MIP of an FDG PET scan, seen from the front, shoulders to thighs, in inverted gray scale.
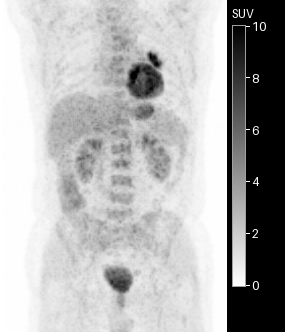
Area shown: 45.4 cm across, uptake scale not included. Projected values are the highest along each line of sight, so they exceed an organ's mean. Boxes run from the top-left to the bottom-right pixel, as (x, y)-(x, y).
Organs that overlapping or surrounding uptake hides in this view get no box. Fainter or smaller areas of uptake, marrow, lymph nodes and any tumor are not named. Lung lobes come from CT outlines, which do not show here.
[{"structure": "heart", "location": "(92, 56)-(164, 108)", "uptake": "peak over SUV 10, where the scale ends"}, {"structure": "liver", "location": "(45, 92)-(138, 168)", "uptake": "projected value about SUV 3.0"}, {"structure": "spleen", "location": "(137, 101)-(189, 149)", "uptake": "projected value about SUV 2.5"}, {"structure": "left kidney", "location": "(137, 127)-(175, 185)", "uptake": "peak SUV 6.7 in this picture"}, {"structure": "right kidney", "location": "(70, 129)-(109, 188)", "uptake": "peak SUV 6.3 in this picture"}, {"structure": "urinary bladder", "location": "(103, 266)-(134, 296)", "uptake": "peak SUV 8.5 in this picture"}]
A focus of increased uptake lies in the left lung field, in or next to the left lower lobe, at (145, 50)-(163, 70); peak over SUV 10, where the scale ends. Focal uptake over the spine, at (114, 158)-(130, 168): peak SUV 6.1 in this picture. A focus of increased uptake lies over the spine, at (111, 142)-(131, 155); peak SUV 5.5 in this picture. Focal uptake in the chest, near the midline, at (119, 40)-(128, 50): peak SUV 5.1 in this picture. A focus of increased uptake lies over the spine, at (116, 67)-(124, 74); peak SUV 5.0 in this picture. There is a focus of increased uptake over the spine (peak SUV 4.9 in this picture), at (115, 117)-(126, 125).
Further increased uptake at (63, 179)-(74, 195) and (69, 194)-(82, 209) (highest among them: peak SUV 5.1 in this picture) lies outside the named organs, though on this projection it may overlap them.